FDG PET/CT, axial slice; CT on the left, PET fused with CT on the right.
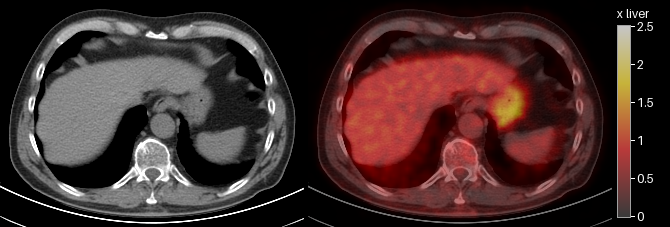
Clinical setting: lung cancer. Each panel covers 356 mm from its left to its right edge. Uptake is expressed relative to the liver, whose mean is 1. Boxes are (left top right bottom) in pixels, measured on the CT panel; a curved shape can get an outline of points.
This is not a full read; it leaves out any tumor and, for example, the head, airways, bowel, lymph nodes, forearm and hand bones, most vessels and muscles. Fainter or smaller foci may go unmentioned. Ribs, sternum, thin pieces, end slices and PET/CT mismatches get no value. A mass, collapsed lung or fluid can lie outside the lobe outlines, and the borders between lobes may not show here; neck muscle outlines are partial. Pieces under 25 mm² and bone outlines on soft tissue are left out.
Lower chest and upper abdomen.
The liver is at (37 56 204 163), here 0.9 times the whole liver's mean. Lower lobe of the left lung, outline 182,121 186,124 190,144 201,159 219,167 251,161 248,171 226,184 208,185 197,181 179,158 177,145, about 0.2 x liver. Lower lobe of the right lung, outline 137,106 145,109 146,121 132,141 129,162 118,180 105,186 83,187 69,185 54,175 49,165 79,168 99,159 112,145 123,118 and (36 82 43 104) and (36 138 40 149), about 0.4 x liver. Middle lobe of the right lung at outline 83,31 98,34 83,38 75,52 66,55 56,67 45,72 55,51. The upper lobe of the left lung is at (231 41 263 85). The spleen is at (196 127 245 162), about 0.6 x liver. The stomach with its contents is at (179 86 211 123), about 1.5 x liver. The aorta is at (150 113 175 137), about 0.6 x liver. IVC at (124 94 140 105). Left paraspinal muscles, (157 186 203 204), about 0.2 x liver. The right paraspinal muscles are at (107 185 147 203), about 0.4 x liver. Sternum: (151 34 163 37). The vertebrae (parts of two levels) are at (135 139 169 181) and (147 194 155 203), about 0.7 x liver. The right ribs are at (36 64 43 79) and (29 96 34 112) and (30 134 39 155) and (113 167 136 187) and (59 184 83 195). Left ribs at (251 48 257 54) and (264 70 271 85) and (268 99 274 114) and (265 132 273 150) and (170 166 189 185) and (218 179 247 195).